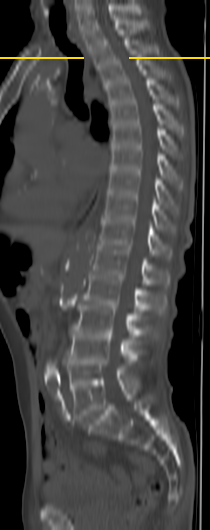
The yellow line on this side view shows where the following axial slice lies.
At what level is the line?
The slice is at T3.
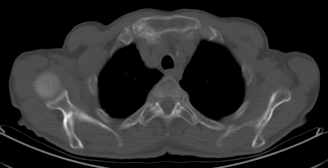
Transverse CT slice, bone window.
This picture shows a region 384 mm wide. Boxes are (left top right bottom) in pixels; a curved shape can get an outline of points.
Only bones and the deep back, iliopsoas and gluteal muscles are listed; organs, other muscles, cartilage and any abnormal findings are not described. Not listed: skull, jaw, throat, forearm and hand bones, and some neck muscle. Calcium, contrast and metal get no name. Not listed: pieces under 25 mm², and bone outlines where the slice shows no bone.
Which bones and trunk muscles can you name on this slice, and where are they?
On this slice:
T3 vertebra: (153 76 182 97)
Part of T4: (170 101 195 125) and (140 102 163 124)
Left 1st rib: (213 34 223 41)
Left 2nd rib: (242 66 251 84)
Left 3rd rib: (234 102 247 118)
Left 4th rib: outline 184,94 189,104 201,116 221,124 223,127 215,129 197,121 192,112 182,104 181,100
Right 2nd rib: (89 77 97 94)
Right 3rd rib: (97 109 109 121)
Right 4th rib: outline 151,96 154,100 153,104 144,111 138,121 123,127 121,125 129,117 138,112
Sternum: (138 15 198 36)
Left clavicle: (185 33 193 37)
Right clavicle: (141 32 157 42)
Right humerus: (33 72 64 101)
Left scapula: outline 280,86 290,92 290,99 274,109 262,133 264,142 261,145 252,145 255,136 252,125 244,126 224,137 230,126 259,116 271,93
Right scapula: outline 65,90 74,104 81,107 88,116 114,130 122,142 103,127 79,120 74,123 73,129 82,147 72,147 62,126 63,114 46,104 46,101
Left deep back muscles: (172 120 195 138)
Right deep back muscles: (139 118 163 137)